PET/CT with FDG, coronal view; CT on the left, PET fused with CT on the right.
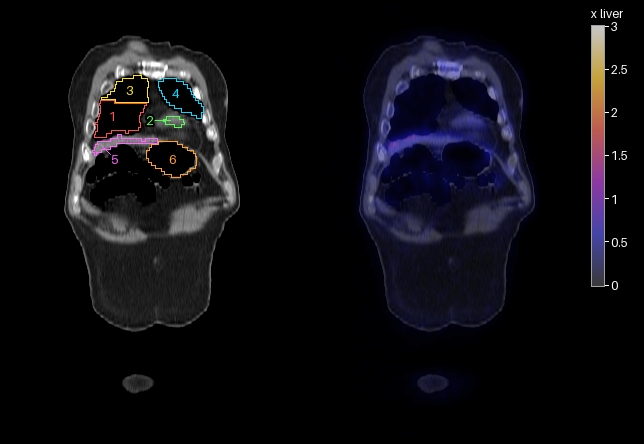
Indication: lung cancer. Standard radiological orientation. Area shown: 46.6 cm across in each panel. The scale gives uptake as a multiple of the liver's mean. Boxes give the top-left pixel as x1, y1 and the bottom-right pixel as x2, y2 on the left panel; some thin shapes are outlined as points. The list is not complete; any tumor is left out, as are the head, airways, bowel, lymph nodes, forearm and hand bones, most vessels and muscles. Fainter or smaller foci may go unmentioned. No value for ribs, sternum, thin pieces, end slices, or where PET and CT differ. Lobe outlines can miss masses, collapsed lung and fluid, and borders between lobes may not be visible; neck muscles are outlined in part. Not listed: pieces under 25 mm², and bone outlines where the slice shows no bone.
The plane lies in the front part of the trunk.
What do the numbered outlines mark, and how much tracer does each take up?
1: middle lobe of the right lung, about 0.1 x liver
2: right ventricle
3: upper lobe of the right lung, about 0.1 x liver
4: upper lobe of the left lung, about 0.1 x liver
5: liver
6: stomach with its contents, about 0.1 x liver
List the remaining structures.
Sternum: x1=142 y1=59 x2=166 y2=77
Right ribs: x1=101 y1=81 x2=110 y2=93 and x1=92 y1=103 x2=98 y2=115 and x1=86 y1=122 x2=94 y2=133 and x1=82 y1=144 x2=87 y2=155
Left ribs: x1=196 y1=88 x2=200 y2=99 and x1=203 y1=113 x2=209 y2=121 and x1=208 y1=128 x2=216 y2=137